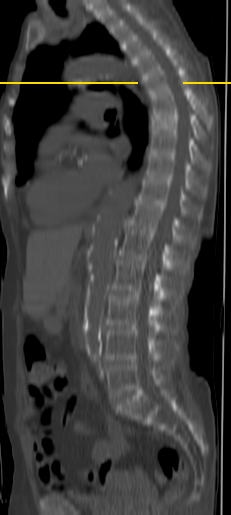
The yellow line on this side view shows where the following axial slice lies.
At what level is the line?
The slice is at T6.
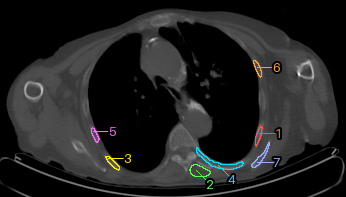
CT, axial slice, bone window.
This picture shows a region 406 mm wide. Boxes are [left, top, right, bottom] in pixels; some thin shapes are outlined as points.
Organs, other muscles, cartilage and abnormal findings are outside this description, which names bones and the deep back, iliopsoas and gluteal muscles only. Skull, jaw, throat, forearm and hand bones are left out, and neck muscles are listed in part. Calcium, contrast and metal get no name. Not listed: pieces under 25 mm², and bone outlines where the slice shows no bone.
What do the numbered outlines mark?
1: left 6th rib
2: left deep back muscles
3: right 6th rib
4: left 7th rib
5: right 5th rib
6: left 4th rib
7: left scapula
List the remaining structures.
T6 vertebra: [169, 126, 194, 150] and [172, 156, 195, 170]
Part of T7: [187, 152, 195, 158] and [199, 163, 208, 168]
Left 3rd rib: [226, 31, 245, 48]
Left 5th rib: [259, 93, 264, 110]
Right 3rd rib: [83, 65, 93, 82]
Right 4th rib: [83, 100, 88, 116]
Sternum: [150, 14, 170, 26]
Left humerus: [297, 60, 314, 81]
Right humerus: [23, 81, 43, 100]
Right scapula: [72, 139, 105, 170]
Right deep back muscles: [161, 164, 182, 177]